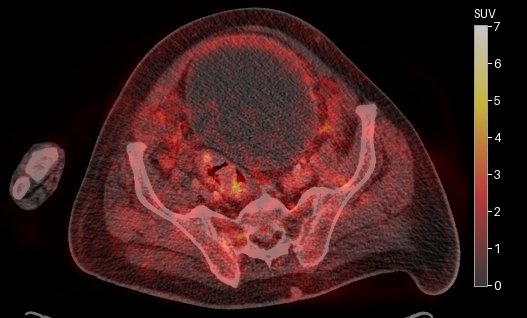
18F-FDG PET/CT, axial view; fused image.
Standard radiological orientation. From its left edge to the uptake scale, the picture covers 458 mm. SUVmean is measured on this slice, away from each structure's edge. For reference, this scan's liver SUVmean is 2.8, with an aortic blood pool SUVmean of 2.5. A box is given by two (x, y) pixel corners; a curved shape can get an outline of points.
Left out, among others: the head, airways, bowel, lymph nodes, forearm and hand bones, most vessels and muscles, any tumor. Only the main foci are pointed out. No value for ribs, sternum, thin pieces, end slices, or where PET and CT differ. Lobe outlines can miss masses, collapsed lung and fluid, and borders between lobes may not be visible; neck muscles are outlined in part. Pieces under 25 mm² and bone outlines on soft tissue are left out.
The slice passes through the pelvis.
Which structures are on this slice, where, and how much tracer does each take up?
On this slice:
- Right iliac artery: (192, 178)-(199, 186)
- Left iliac vein: (282, 97)-(303, 156) and (294, 167)-(313, 186); mean SUV 1.0, well below the liver
- Right iliac vein: (200, 187)-(210, 197)
- Left paraspinal muscles: (275, 257)-(299, 274); mean SUV 1.0
- Right paraspinal muscles: (242, 260)-(265, 280); mean SUV 0.9
- Left gluteus maximus: (326, 218)-(408, 268); mean SUV 0.6
- Right gluteus maximus: (125, 247)-(211, 285); mean SUV 1.1
- Left gluteus medius: outline (389, 130) (404, 141) (410, 157) (411, 189) (407, 200) (378, 219) (344, 234) (335, 233) (340, 218) (385, 174) (389, 162) (386, 146); mean SUV 1.2
- Right gluteus medius: (105, 195)-(194, 254); mean SUV 1.4
- Left gluteus minimus: (371, 123)-(385, 176); mean SUV 1.3
- Right gluteus minimus: outline (121, 163) (127, 164) (134, 193) (140, 202) (161, 219) (140, 213) (129, 203) (118, 174); mean SUV 1.1
- Left iliopsoas muscle: (312, 124)-(362, 186); mean SUV 1.7
- Right iliopsoas muscle: (146, 166)-(194, 209); mean SUV 1.2
- Left iliac bone: outline (362, 104) (376, 107) (373, 169) (339, 212) (322, 259) (314, 265) (303, 266) (298, 259) (302, 252) (298, 249) (308, 240) (306, 237) (317, 213) (317, 187) (334, 189) (341, 186) (359, 165) (363, 127) (357, 106); mean SUV 1.7
- Right iliac bone: outline (129, 143) (144, 144) (142, 163) (145, 173) (154, 194) (163, 203) (180, 214) (202, 207) (205, 222) (237, 264) (239, 279) (236, 285) (218, 279) (191, 238) (141, 202) (135, 191) (134, 172) (126, 149); mean SUV 1.6
- Sacrum: (202, 187)-(318, 266); mean SUV 1.7